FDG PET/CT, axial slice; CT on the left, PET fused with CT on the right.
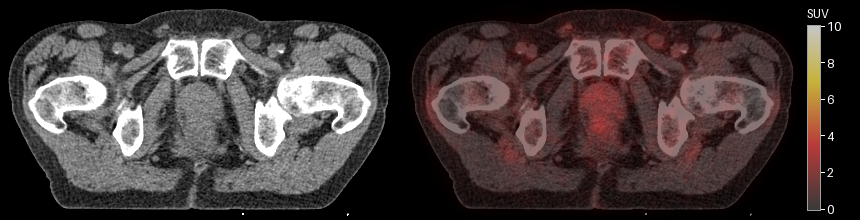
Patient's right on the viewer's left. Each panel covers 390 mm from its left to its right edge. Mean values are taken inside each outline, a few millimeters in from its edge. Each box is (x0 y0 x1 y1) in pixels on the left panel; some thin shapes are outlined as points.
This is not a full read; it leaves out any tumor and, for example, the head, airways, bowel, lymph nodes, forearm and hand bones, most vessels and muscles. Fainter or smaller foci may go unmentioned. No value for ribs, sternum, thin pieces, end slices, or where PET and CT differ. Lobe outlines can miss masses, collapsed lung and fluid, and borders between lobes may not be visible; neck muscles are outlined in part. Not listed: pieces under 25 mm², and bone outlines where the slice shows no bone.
Pelvic level.
Outlined structures:
Left femoral artery: (278 43 284 53)
Right femoral artery: (113 43 123 53)
Left femoral vein: (267 44 277 57)
Right femoral vein: (122 46 134 56)
Left gluteus maximus: (216 135 354 191); mean SUV 0.6
Right gluteus maximus: (45 134 177 191); mean SUV 0.6
Left iliopsoas muscle: (293 43 328 69); mean SUV 0.9
Right iliopsoas muscle: (75 41 104 69); mean SUV 0.6
Left ischium: (255 100 291 156); mean SUV 1.1
Left pubis: (201 38 241 79); mean SUV 1.3
Right pubis: (162 40 197 79); mean SUV 1.2
Right ischium: (113 106 143 156); mean SUV 1.0
Left femur: (277 75 370 132); mean SUV 0.6
Right femur: (28 75 106 133); mean SUV 0.7